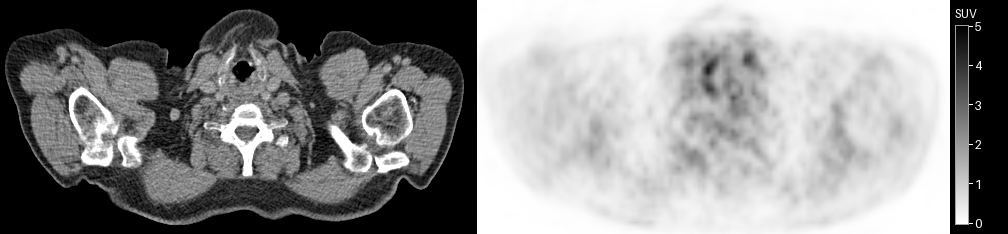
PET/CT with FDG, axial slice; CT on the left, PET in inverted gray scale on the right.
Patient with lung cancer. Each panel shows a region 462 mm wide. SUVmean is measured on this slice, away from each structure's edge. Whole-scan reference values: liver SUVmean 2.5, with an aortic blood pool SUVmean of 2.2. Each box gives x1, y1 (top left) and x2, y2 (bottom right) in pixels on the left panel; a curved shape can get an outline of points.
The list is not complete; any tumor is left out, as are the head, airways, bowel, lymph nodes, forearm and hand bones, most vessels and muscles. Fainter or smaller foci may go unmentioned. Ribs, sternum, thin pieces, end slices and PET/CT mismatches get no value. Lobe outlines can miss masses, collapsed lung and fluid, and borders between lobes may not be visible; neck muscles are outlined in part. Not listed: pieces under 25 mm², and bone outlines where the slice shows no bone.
Lower neck.
| Structure | Location | Uptake |
|---|---|---|
| left deep back muscles (part) | x1=254 y1=145 x2=280 y2=175 | SUVmean 1.1 |
| right deep back muscles (part) | x1=208 y1=143 x2=237 y2=172 | SUVmean 1.8 |
| left clavicle | x1=329 y1=125 x2=371 y2=171 | SUVmean 1.3 |
| right clavicle | x1=117 y1=137 x2=140 y2=165 | SUVmean 1.2 |
| left humerus | x1=362 y1=89 x2=412 y2=148 | SUVmean 0.7 |
| right humerus | x1=69 y1=87 x2=117 y2=144 | SUVmean 0.9 |
| left scapula | x1=376 y1=149 x2=407 y2=172 | SUVmean 1.1 |
| right scapula | x1=82 y1=139 x2=112 y2=165 | SUVmean 1.1 |
| vertebrae (parts of three levels) | x1=235 y1=103 x2=259 y2=113 and outline 234,113 241,119 254,119 260,114 266,125 287,120 285,126 271,130 273,136 270,139 263,139 254,147 250,175 243,175 244,157 237,145 224,141 220,130 204,127 206,122 227,125 and x1=277 y1=136 x2=285 y2=146 | - |
A focus of increased uptake lies in the lower neck, right of the midline, in front of the spine, at x1=228 y1=61 x2=237 y2=75; peak SUV 4.5 in this picture.